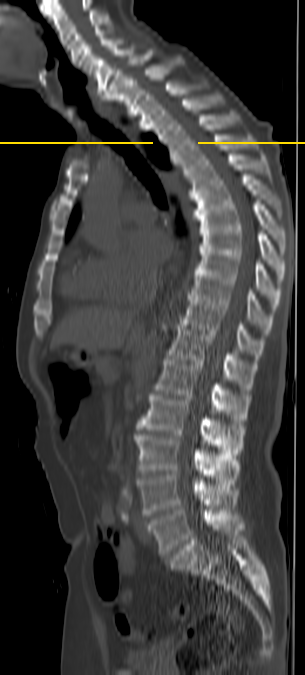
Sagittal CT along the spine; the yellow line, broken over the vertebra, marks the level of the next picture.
The line runs through the body of T3.
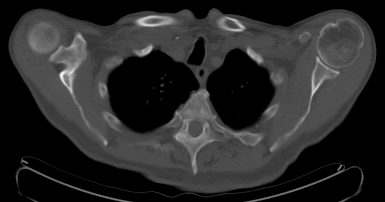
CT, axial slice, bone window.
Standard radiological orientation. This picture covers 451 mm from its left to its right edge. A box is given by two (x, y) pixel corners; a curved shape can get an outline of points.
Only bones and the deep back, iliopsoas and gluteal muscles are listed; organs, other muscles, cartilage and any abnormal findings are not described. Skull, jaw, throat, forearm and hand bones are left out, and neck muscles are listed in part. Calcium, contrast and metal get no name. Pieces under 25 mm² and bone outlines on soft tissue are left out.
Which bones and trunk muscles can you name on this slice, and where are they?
T3 at (181, 92)-(211, 118). The part of T4 is at outline (184, 119) (190, 119) (187, 125) (190, 136) (197, 137) (205, 122) (224, 139) (208, 142) (196, 152) (195, 172) (187, 147) (174, 137). The left rib 1 is at (247, 48)-(262, 63). Left rib 2 at (271, 74)-(281, 84). Left rib 3: (264, 105)-(277, 119). Left rib 4: outline (212, 116) (215, 122) (223, 128) (261, 137) (253, 145) (246, 144) (236, 137) (228, 136) (215, 129) (211, 122). Right rib 1 at (134, 45)-(151, 56). The right rib 2 is at (107, 58)-(121, 68). Right rib 3 at (99, 83)-(106, 98). The right rib 4 is at (104, 112)-(120, 131) and (166, 112)-(181, 126). Left clavicle: (219, 17)-(245, 31). Right clavicle: (134, 16)-(173, 26). Left humerus at (316, 18)-(363, 68). Right humerus at (29, 22)-(58, 53). Left scapula: outline (316, 56) (338, 73) (323, 80) (311, 98) (302, 124) (279, 147) (271, 150) (270, 147) (277, 138) (290, 130) (307, 108) (310, 75) and (299, 32)-(310, 42). The right scapula is at outline (78, 34) (85, 42) (86, 56) (77, 71) (74, 92) (85, 117) (106, 138) (105, 144) (89, 130) (78, 106) (61, 82) (58, 73) (64, 65) (50, 60) (51, 54) (60, 45) (70, 45). Left paraspinal muscles at (199, 143)-(228, 164). Right paraspinal muscles at (159, 140)-(188, 164).